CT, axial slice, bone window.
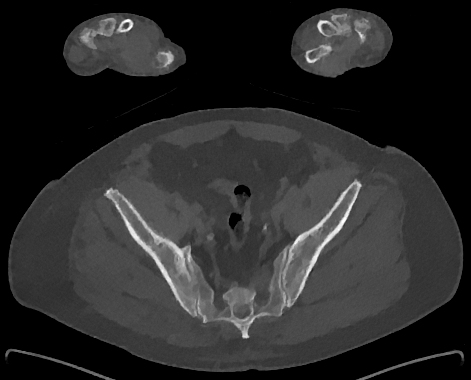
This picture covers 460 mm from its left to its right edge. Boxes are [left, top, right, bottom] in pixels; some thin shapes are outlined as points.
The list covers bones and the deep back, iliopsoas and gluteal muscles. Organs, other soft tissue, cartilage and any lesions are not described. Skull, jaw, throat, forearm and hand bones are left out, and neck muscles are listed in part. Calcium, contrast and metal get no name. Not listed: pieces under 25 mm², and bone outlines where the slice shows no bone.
The slice passes through the pelvis.
The left ilium is at outline 355,179 360,180 362,186 347,219 322,248 302,290 288,307 283,270 289,247 298,234 325,215. The right ilium is at outline 109,188 130,200 151,227 182,248 196,293 196,315 191,315 178,303 157,263 127,230 114,203 104,195. Sacrum: outline 281,251 287,253 280,274 285,306 279,316 257,316 248,327 247,338 243,338 241,331 227,319 203,323 203,317 198,315 197,285 188,266 188,254 199,267 205,283 213,290 213,306 219,313 229,306 223,294 232,287 254,291 256,306 265,307 271,295 269,284 274,275 274,260. Left deep back muscles at [255, 320, 270, 335]. Right deep back muscles: [217, 322, 236, 335]. The left gluteus maximus is at outline 397,270 404,271 404,286 384,306 348,323 303,338 291,339 284,335 284,322 297,311 323,300 344,296. The right gluteus maximus is at outline 77,277 149,310 191,317 205,333 205,341 188,346 132,329 92,306 77,289. Left gluteus medius: [314, 193, 397, 295]. Right gluteus medius: [77, 211, 170, 301]. Left gluteus minimus: outline 366,187 379,188 379,198 345,241 336,247 329,246 351,215 358,194. The right gluteus minimus is at outline 98,199 110,203 123,226 142,248 145,258 123,246 107,229 95,207. Left iliopsoas: [280, 165, 354, 230]. The right iliopsoas is at [120, 177, 191, 238].